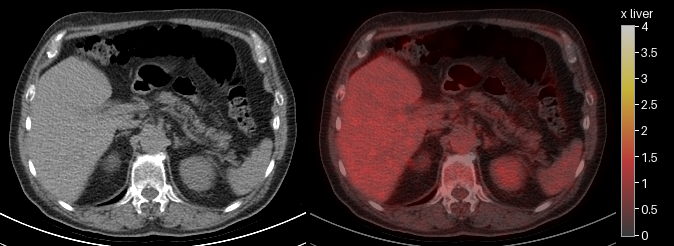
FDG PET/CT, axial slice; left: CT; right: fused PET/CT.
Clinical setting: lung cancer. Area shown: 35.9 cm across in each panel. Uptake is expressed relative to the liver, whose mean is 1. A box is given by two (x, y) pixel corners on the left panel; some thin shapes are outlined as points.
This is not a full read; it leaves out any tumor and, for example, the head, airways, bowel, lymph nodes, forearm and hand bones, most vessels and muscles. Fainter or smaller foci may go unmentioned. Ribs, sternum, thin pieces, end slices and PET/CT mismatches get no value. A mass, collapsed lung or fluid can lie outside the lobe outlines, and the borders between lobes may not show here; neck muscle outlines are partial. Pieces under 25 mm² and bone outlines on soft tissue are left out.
Abdominal level.
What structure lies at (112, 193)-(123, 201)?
Right lower lobe.
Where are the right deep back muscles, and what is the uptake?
At (88, 206)-(146, 227); mean uptake 0.4 times the liver's.
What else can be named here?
Spleen: (227, 139)-(271, 194); mean uptake 0.7 times the liver's
Right adrenal gland: (116, 131)-(129, 137)
Pancreas: outline (161, 91) (169, 91) (187, 104) (207, 127) (230, 135) (228, 147) (218, 148) (210, 139) (201, 140) (201, 136) (190, 130) (182, 117) (177, 116) (176, 112) (180, 112) (178, 108) (175, 106) (174, 110) (170, 110) (166, 103) (157, 101) (156, 95); mean uptake 0.5 times the liver's
Vertebra: (131, 157)-(167, 212); mean uptake 0.8 times the liver's
Right kidney: (104, 153)-(119, 170)
Left deep back muscles: (158, 205)-(215, 226); mean uptake 0.3 times the liver's
Aorta: (140, 126)-(165, 152); mean uptake 0.8 times the liver's
Left kidney: (179, 155)-(214, 190); mean uptake 0.9 times the liver's
Portal and splenic vein: (103, 103)-(147, 113) and (177, 120)-(200, 142) and (170, 111)-(176, 116)
Left ribs: (276, 94)-(282, 104) and (274, 117)-(278, 129) and (266, 161)-(273, 176) and (167, 188)-(181, 201) and (225, 203)-(240, 211)
Inferior vena cava: (117, 118)-(138, 129)
Right ribs: (26, 85)-(33, 100) and (26, 118)-(29, 129) and (29, 161)-(35, 175) and (117, 190)-(132, 204) and (59, 201)-(72, 210)
Stomach: (133, 65)-(174, 93) and (211, 41)-(235, 83); mean uptake 0.4 times the liver's
Left adrenal gland: (174, 136)-(188, 147)
Liver: (29, 56)-(128, 202); here 1.0 times the whole liver's mean